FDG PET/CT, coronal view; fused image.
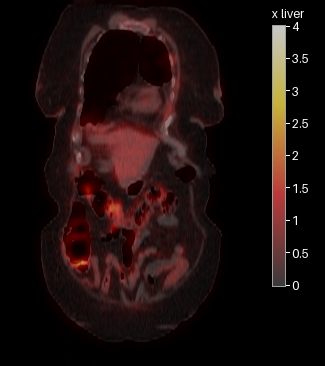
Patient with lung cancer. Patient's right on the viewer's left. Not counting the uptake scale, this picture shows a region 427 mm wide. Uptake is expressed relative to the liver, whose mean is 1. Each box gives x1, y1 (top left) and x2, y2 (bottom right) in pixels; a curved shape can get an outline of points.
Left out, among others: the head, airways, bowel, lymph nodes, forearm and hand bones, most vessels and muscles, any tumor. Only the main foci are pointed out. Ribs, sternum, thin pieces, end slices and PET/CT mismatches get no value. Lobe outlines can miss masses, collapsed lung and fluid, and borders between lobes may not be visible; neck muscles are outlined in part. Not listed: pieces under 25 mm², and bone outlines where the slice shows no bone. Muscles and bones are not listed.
The plane lies in the front part of the trunk.
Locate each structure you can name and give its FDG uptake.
Liver, x1=89 y1=128 x2=157 y2=187, mean uptake on this slice 0.8 times the whole liver's mean. Right middle lobe, x1=81 y1=84 x2=124 y2=124, mean uptake 0.2 times the liver's. Left upper lobe x1=139 y1=38 x2=169 y2=83: mean uptake 0.2 times the liver's. The right upper lobe is at x1=85 y1=31 x2=138 y2=87, mean uptake 0.1 times the liver's. Stomach: x1=126 y1=178 x2=145 y2=196. The right ventricle is at x1=131 y1=88 x2=160 y2=112, mean uptake 0.6 times the liver's.